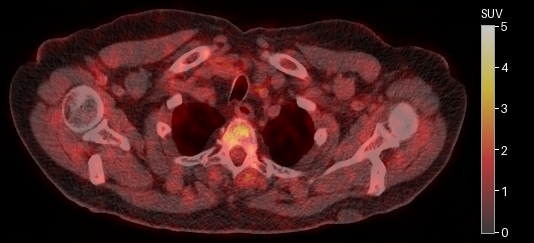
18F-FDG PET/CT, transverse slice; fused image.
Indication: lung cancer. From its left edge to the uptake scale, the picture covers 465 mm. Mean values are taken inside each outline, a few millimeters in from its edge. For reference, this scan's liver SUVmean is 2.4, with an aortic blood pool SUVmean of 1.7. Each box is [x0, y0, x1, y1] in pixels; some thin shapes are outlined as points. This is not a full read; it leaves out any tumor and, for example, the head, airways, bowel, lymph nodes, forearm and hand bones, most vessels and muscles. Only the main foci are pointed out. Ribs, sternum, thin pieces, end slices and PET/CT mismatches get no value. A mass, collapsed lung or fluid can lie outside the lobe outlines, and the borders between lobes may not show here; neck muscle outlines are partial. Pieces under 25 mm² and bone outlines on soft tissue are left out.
Level of the thoracic inlet.
Anatomy and uptake:
Left lower lobe: [270, 146, 299, 163]
Left upper lobe: [263, 107, 313, 156]; SUVmean about 0.6, well below the liver
Right upper lobe: [173, 104, 221, 154]; SUVmean about 0.6, well below the liver
Left thyroid lobe: [255, 71, 265, 85] and [243, 59, 250, 66]
Left deep back muscles: [239, 169, 269, 196]; SUVmean about 1.4
Right deep back muscles: [197, 166, 230, 194]; SUVmean about 1.0
Left clavicle: [264, 53, 307, 78]; SUVmean about 1.2
Right clavicle: [169, 46, 211, 73]; SUVmean about 1.3
Left humerus: [385, 103, 417, 141]; SUVmean about 0.7
Right humerus: [62, 85, 103, 134]; SUVmean about 0.6
Left scapula: outline 382,122 399,143 384,148 378,155 385,168 385,178 384,188 375,194 368,192 370,170 364,161 332,169 350,159; SUVmean about 1.1
Right scapula: [81, 118, 129, 150] and [88, 151, 104, 184]; SUVmean about 1.1
Vertebrae (parts of two levels): [222, 118, 256, 148] and outline 225,146 230,146 227,154 236,167 242,165 247,151 255,149 256,159 269,169 269,176 250,165 235,174 224,163 203,165 208,157 218,154; SUVmean about 2.4
Right ribs: [168, 95, 181, 108] and [157, 123, 170, 136] and [176, 148, 214, 165]
Left ribs: [297, 98, 313, 111] and [314, 129, 326, 145] and [264, 158, 299, 177]